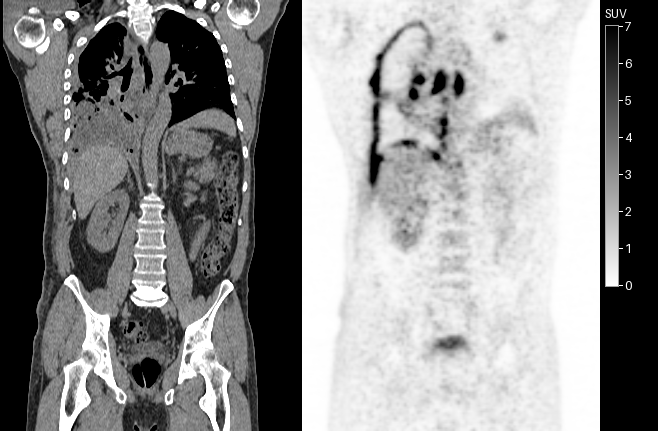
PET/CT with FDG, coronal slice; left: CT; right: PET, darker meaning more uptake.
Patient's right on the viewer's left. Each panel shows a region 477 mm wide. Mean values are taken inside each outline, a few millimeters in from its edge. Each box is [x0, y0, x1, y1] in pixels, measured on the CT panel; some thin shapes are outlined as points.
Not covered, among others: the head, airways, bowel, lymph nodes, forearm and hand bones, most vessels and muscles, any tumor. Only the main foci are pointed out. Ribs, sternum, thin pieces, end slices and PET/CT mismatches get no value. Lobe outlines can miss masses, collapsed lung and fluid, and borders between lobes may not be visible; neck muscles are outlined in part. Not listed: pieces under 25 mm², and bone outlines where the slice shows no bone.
The plane lies in the middle of the trunk.
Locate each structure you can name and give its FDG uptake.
Structures:
Left adrenal gland: [172, 167, 179, 183]
Right adrenal gland: [126, 171, 130, 183]
Urinary bladder: [149, 341, 161, 348]
Left kidney: [183, 180, 199, 190] and [200, 195, 205, 201]
Right kidney: [86, 189, 128, 250]; SUVmean 2.4
Liver: [72, 144, 127, 218] and [173, 109, 236, 136]; SUVmean 2.3
Left lower lobe: [169, 60, 234, 126] and [166, 67, 174, 81]; SUVmean 0.6
Right lower lobe: [123, 112, 132, 121] and [87, 116, 90, 119]
Right middle lobe: [73, 90, 106, 106] and [94, 105, 98, 111] and [108, 99, 111, 104]
Left upper lobe: [156, 11, 224, 63]; SUVmean 0.5
Right upper lobe: [73, 22, 125, 95]; SUVmean 0.9 away from the foci
Pancreas: [194, 161, 217, 183]; SUVmean 1.4
Stomach: [164, 126, 212, 156]; SUVmean 1.9
Aorta: [142, 41, 171, 179]; SUVmean 2.0 away from the focus
Left iliac vein: [162, 300, 175, 316]; SUVmean 1.5
Portal and splenic vein: [187, 167, 193, 175]
Pulmonary artery: [115, 82, 118, 87]
Left gluteus medius: [223, 292, 243, 363]; SUVmean 0.5
Right gluteus medius: [41, 285, 73, 366]; SUVmean 0.6
Left gluteus minimus: [213, 307, 230, 363]; SUVmean 0.6
Right gluteus minimus: [62, 304, 86, 359]; SUVmean 0.7
Left iliopsoas: outline 169,214 177,230 190,275 191,299 194,300 197,296 207,296 216,285 219,287 213,303 199,318 190,323 181,321 178,314 178,305 173,301 172,294 168,288 166,259 169,249 165,239 165,232 170,224; SUVmean 0.5
Right iliopsoas: outline 131,216 134,239 130,280 113,310 111,312 100,312 86,301 82,293 82,287 86,290 105,288 112,262 117,252 121,232; SUVmean 0.6
Left ilium and acetabulum: outline 223,279 227,279 232,288 219,302 212,317 212,327 210,328 212,349 210,351 199,351 191,359 188,359 188,363 195,369 195,374 191,378 185,378 181,383 178,383 185,330 191,322 199,319 214,303; SUVmean 0.8
Left inferior pubic (ischiopubic) ramus and ischium: [164, 388, 172, 404]
Right ilium, acetabulum and ischium: outline 70,274 75,275 81,295 85,301 96,311 108,315 109,323 106,338 111,376 116,387 125,395 123,404 122,402 120,404 115,398 114,390 107,385 104,379 96,374 94,370 95,354 82,348 86,336 87,320 80,300 73,290 65,284 65,279; SUVmean 0.9
Sacrum: [133, 298, 163, 306]
Left clavicle: [194, 0, 204, 8]
Right clavicle: [65, 11, 78, 20]; SUVmean 0.3
Left femur: [190, 347, 229, 430]; SUVmean 0.5
Right femur: [59, 347, 99, 430]; SUVmean 0.6
Left humerus: [227, 0, 259, 23]; SUVmean 0.3
Right humerus: [14, 15, 45, 48]; SUVmean 0.4
Left scapula: [212, 2, 218, 10] and [231, 22, 241, 29]
Right scapula: [35, 34, 48, 53] and [53, 19, 63, 31] and [28, 7, 37, 16]; SUVmean 1.0
Vertebrae (parts of 9 levels): [117, 0, 123, 3] and [127, 0, 146, 6] and [128, 4, 150, 21] and [133, 21, 151, 35] and [141, 34, 149, 42] and [147, 184, 153, 188] and [144, 191, 160, 200] and [138, 204, 163, 222] and [135, 229, 164, 248] and [134, 255, 165, 273] and [133, 279, 165, 299]; SUVmean 1.5
Right ribs: [120, 9, 126, 16] and [95, 19, 107, 31] and [77, 37, 85, 46] and [68, 54, 72, 63] and [65, 69, 69, 78] and [64, 82, 69, 89] and [64, 96, 69, 104] and [65, 109, 69, 119] and [65, 129, 69, 140] and [63, 152, 66, 164] and [64, 178, 67, 188] and [73, 210, 74, 216]
Left ribs: [151, 4, 183, 12] and [151, 19, 154, 21] and [197, 19, 205, 25] and [213, 32, 218, 38] and [220, 45, 226, 51] and [225, 60, 229, 66] and [228, 75, 232, 83] and [230, 94, 235, 104] and [237, 118, 241, 130] and [243, 146, 246, 156] and [242, 182, 246, 190] and [238, 219, 240, 224]
Increased uptake in or close to the urinary bladder lies at [136, 337, 158, 348]; peak SUV 5.3 in this picture.
A focus of increased uptake lies in the chest, right of the midline, at [126, 69, 147, 95]; peak above SUV 7, the top of the scale. An area of increased uptake lies in the chest, right of the midline, next to the right upper lobe and the right middle lobe, covering [95, 64, 125, 113]; peak above SUV 7, the top of the scale. A focus of increased uptake lies at the edge of the aorta, at [150, 71, 161, 93]; peak above SUV 7, the top of the scale. An area of increased uptake lies in the chest, right of the midline, next to the right upper lobe and the liver, covering [66, 28, 101, 186]; peak above SUV 7, the top of the scale. A focus of increased uptake lies in the lower chest or upper abdomen, right of the midline, at [126, 150, 139, 162]; peak above SUV 7, the top of the scale. An area of increased uptake lies in the lower chest or upper abdomen, right of the midline, next to the aorta, covering [131, 112, 145, 151]; peak above SUV 7, the top of the scale.
There is also increased uptake at [92, 141, 113, 147] (peak above SUV 7, the top of the scale).